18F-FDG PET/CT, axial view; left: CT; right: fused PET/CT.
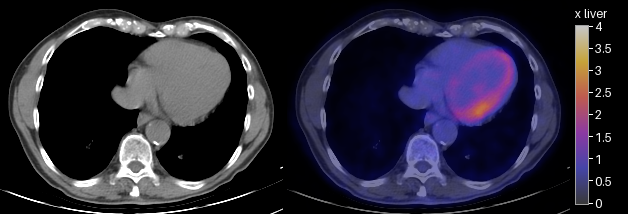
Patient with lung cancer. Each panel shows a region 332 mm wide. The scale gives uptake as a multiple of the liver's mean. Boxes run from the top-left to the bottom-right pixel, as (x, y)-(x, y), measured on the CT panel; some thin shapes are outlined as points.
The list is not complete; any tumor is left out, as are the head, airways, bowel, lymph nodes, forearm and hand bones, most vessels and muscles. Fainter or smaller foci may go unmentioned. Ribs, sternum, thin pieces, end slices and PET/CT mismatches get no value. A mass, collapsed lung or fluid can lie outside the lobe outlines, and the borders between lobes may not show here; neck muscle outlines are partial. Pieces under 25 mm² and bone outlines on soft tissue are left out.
Chest.
[{"structure": "left lower lobe", "location": "(157, 114)-(245, 180)", "uptake": "mean uptake 0.3 times the liver's"}, {"structure": "right lower lobe", "location": "(38, 86)-(137, 180)", "uptake": "mean uptake 0.2 times the liver's"}, {"structure": "right middle lobe", "location": "(43, 27)-(151, 91)", "uptake": "mean uptake 0.1 times the liver's"}, {"structure": "left upper lobe", "location": "outline (198, 33) (209, 33) (236, 52) (245, 72) (247, 99) (244, 114) (213, 114) (232, 83) (232, 67) (214, 44) (196, 37)", "uptake": "mean uptake 0.2 times the liver's"}, {"structure": "myocardium", "location": "outline (205, 51) (219, 53) (227, 61) (230, 69) (228, 87) (220, 101) (207, 113) (188, 121) (180, 121) (173, 113) (193, 112) (208, 104) (218, 94) (225, 77) (223, 63) (211, 55) (202, 57) (165, 96) (162, 86) (190, 58)", "uptake": "peak uptake 2.7 times the liver's mean"}, {"structure": "left atrium", "location": "(165, 103)-(171, 110)"}, {"structure": "right atrium", "location": "(127, 66)-(159, 101)", "uptake": "mean uptake 0.8 times the liver's"}, {"structure": "left ventricle", "location": "(166, 56)-(224, 113)", "uptake": "mean uptake 1.2 times the liver's"}, {"structure": "right ventricle", "location": "(144, 41)-(207, 86)", "uptake": "mean uptake 0.8 times the liver's"}, {"structure": "aorta", "location": "(146, 120)-(169, 144)", "uptake": "mean uptake 0.7 times the liver's"}, {"structure": "inferior vena cava", "location": "(114, 90)-(142, 108)"}, {"structure": "left deep back muscles", "location": "(140, 180)-(178, 196)", "uptake": "mean uptake 0.3 times the liver's"}, {"structure": "right deep back muscles", "location": "(94, 179)-(130, 195)", "uptake": "mean uptake 0.3 times the liver's"}, {"structure": "sternum", "location": "(153, 32)-(162, 35)"}, {"structure": "vertebrae (parts of two levels)", "location": "(110, 135)-(158, 185) and (133, 186)-(137, 195)", "uptake": "mean uptake 0.8 times the liver's"}, {"structure": "right ribs", "location": "(68, 24)-(84, 36) and (42, 48)-(53, 64) and (36, 76)-(42, 91) and (34, 109)-(38, 129) and (41, 149)-(55, 171) and (75, 179)-(98, 186)"}, {"structure": "left ribs", "location": "(225, 39)-(234, 46) and (242, 57)-(250, 71) and (247, 86)-(253, 99) and (244, 115)-(249, 130) and (228, 147)-(241, 167) and (176, 181)-(203, 188)"}]